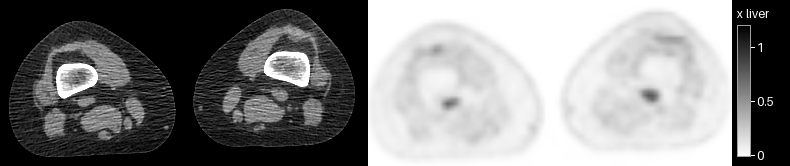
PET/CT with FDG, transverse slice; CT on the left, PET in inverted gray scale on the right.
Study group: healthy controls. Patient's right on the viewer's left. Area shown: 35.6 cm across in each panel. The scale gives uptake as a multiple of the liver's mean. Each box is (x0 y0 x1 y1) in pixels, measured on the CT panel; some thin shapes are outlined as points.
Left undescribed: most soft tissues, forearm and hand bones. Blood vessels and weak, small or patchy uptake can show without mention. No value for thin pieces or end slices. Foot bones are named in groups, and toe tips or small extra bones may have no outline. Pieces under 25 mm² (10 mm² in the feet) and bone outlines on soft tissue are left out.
The slice passes through the thighs.
Structures:
- Left femur: (264 51 309 86); mean uptake 0.1 times the liver's
- Right femur: (56 63 97 97); mean uptake 0.1 times the liver's